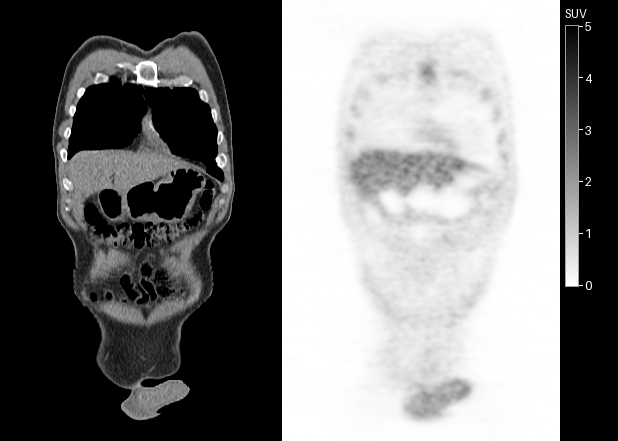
[18F]FDG PET/CT, coronal slice; left: CT; right: PET, darker meaning more uptake.
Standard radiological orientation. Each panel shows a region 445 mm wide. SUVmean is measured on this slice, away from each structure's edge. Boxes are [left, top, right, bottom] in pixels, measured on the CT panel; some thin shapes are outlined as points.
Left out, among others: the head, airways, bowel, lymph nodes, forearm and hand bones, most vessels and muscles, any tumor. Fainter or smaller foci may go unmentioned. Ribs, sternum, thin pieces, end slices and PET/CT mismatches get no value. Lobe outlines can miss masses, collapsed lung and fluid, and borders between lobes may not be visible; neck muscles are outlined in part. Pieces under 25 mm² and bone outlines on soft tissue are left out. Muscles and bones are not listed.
The plane lies in the front part of the trunk.
On this slice:
- Liver: [68, 150, 186, 219]; mean SUV 2.0
- Lower lobe of the left lung: [207, 169, 222, 179]
- Middle lobe of the right lung: [68, 96, 144, 155]; mean SUV 0.4
- Upper lobe of the left lung: [144, 88, 217, 168]; mean SUV 0.3
- Upper lobe of the right lung: [84, 83, 146, 112]; mean SUV 0.3
- Stomach with its contents: [98, 167, 204, 220]; mean SUV 0.5
- Right ventricle: [147, 126, 163, 147]